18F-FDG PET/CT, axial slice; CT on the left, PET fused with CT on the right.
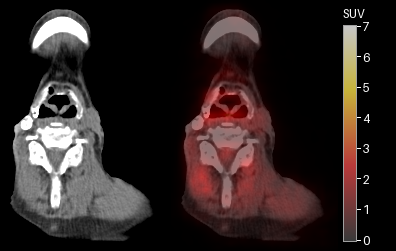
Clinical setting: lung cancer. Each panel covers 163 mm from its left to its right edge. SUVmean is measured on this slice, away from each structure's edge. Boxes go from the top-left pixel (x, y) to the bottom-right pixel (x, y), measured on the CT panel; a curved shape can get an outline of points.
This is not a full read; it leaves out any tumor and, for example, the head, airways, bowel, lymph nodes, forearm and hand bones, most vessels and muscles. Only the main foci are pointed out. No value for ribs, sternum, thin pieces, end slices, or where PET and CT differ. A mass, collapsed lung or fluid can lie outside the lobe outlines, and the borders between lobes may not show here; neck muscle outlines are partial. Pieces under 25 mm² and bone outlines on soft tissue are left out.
Level of the middle cervical spine.
Left deep back muscles (part), (63, 177) to (86, 213), SUVmean 1.4. Right deep back muscles (part) (21, 174) to (43, 210): SUVmean 1.8. Cervical vertebrae (parts of three levels) (36, 127) to (77, 147) and (26, 136) to (37, 139) and (76, 139) to (86, 142) and (29, 142) to (51, 172) and (56, 143) to (82, 173) and (52, 176) to (60, 207): SUVmean 0.7.
A focus of increased uptake lies at the level of the middle of the neck, near the midline, in front of the spine, at (53, 113) to (64, 117); peak SUV 2.8 in this picture.